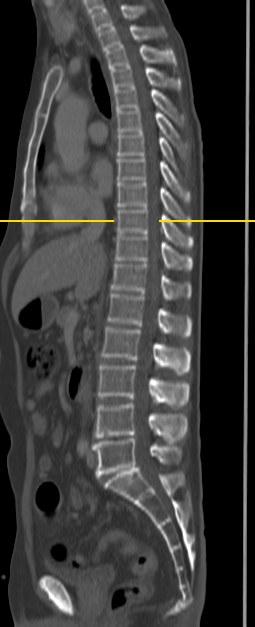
The yellow line on this side view shows where the following axial slice lies.
The line crosses the T10 vertebral body.
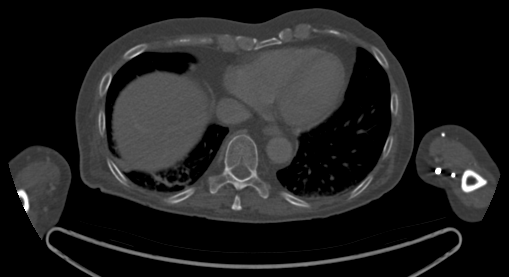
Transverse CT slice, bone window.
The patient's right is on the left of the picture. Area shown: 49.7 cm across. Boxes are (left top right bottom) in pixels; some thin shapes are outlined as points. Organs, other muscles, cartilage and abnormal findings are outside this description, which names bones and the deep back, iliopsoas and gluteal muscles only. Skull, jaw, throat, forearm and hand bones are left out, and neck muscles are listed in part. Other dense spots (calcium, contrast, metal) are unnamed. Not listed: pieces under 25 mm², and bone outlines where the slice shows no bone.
| Structure | Location |
|---|---|
| part of T9 | (232 194 240 209) |
| T10 vertebra | (209 134 268 198) |
| sternum | (251 37 280 48) |
| left humerus | (461 168 486 193) |
| right humerus | (18 189 28 206) |
| left deep back muscles | (243 191 287 213) |
| right deep back muscles | (194 188 233 207) |
| right ribs | (123 45 145 59) and (100 73 111 96) and (98 111 105 136) and (107 159 128 185) and (166 188 194 202) |
| left ribs | (372 48 388 68) and (391 94 397 115) and (383 137 391 158) and (348 177 371 199) and (280 191 305 206) |